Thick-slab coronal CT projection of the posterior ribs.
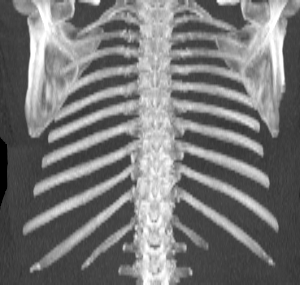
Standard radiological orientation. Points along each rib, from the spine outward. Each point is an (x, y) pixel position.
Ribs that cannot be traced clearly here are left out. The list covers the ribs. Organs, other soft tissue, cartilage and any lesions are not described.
Right 1st rib: (127, 7) (106, 12)
Right 2nd rib: (127, 18)
Right 3rd rib: (127, 35) (106, 35)
Right 4th rib: (126, 51) (105, 51)
Right 5th rib: (125, 70) (104, 72) (83, 81)
Right 6th rib: (125, 90) (104, 94) (83, 102)
Right 7th rib: (125, 107) (105, 112) (84, 121)
Right 8th rib: (126, 128) (106, 135) (85, 143)
Right 9th rib: (127, 149) (106, 160) (85, 169)
Right 10th rib: (127, 172) (105, 186) (84, 197)
Right 11th rib: (125, 196) (104, 214) (83, 231)
Right 12th rib: (125, 229) (104, 245) (84, 264)
Left 1st rib: (186, 7) (206, 13)
Left 2nd rib: (185, 18) (206, 22) (227, 26)
Left 3rd rib: (185, 36) (206, 35)
Left 4th rib: (184, 52) (205, 52)
Left 5th rib: (183, 69) (204, 68) (224, 71)
Left 6th rib: (183, 85) (204, 87) (225, 92)
Left 7th rib: (184, 105) (204, 107) (225, 114)
Left 8th rib: (184, 124) (206, 130) (227, 135)
Left 9th rib: (185, 148) (206, 154) (227, 161)
Left 10th rib: (185, 170) (205, 180) (226, 188)
Left 11th rib: (184, 195) (204, 209) (225, 222)
Left 12th rib: (183, 228) (204, 243)